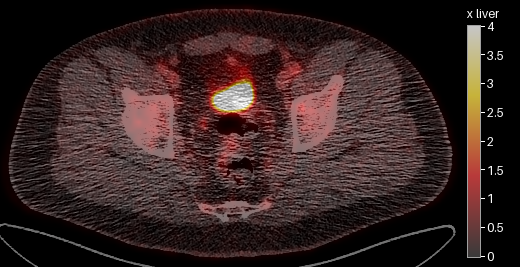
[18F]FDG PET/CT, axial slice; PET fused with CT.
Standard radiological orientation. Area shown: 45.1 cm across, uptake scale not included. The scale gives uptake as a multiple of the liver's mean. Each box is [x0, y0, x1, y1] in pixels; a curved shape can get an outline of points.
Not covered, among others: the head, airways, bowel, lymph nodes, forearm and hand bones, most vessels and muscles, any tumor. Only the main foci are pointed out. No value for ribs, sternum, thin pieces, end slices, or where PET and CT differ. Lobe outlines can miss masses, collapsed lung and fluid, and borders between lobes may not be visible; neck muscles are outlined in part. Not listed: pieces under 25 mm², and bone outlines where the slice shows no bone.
The slice passes through the pelvis.
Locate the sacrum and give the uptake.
At [199, 201, 270, 221]; about 0.3 x liver.
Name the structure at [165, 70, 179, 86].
Right external iliac or femoral vein.
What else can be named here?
Right gluteus medius: [58, 76, 105, 147]; about 0.3 x liver
Left gluteus medius: [349, 64, 411, 147]; about 0.2 x liver
Right gluteus maximus: [55, 135, 198, 223]; about 0.2 x liver
Left gluteus maximus: [274, 139, 421, 220]; about 0.2 x liver
Right iliopsoas muscle: [112, 55, 164, 94]; about 0.3 x liver
Left iliac bone and acetabulum: [291, 75, 342, 152]; about 0.7 x liver
Right external iliac artery: [155, 64, 167, 74]
Left external iliac artery: [289, 62, 301, 74]
Left gluteus minimus: [329, 72, 359, 146]; about 0.2 x liver
Right iliac bone and acetabulum: [122, 87, 173, 158]; about 0.7 x liver
Left external iliac vein: [275, 70, 291, 89]
Left iliopsoas muscle: [292, 47, 345, 91]; about 0.3 x liver
Right gluteus minimus: outline 102,92 136,149 120,143 98,114 95,104; about 0.3 x liver
Further areas of uptake in the abdomen or pelvis: [211, 79, 253, 112]; peak above the display maximum of 4 x liver.